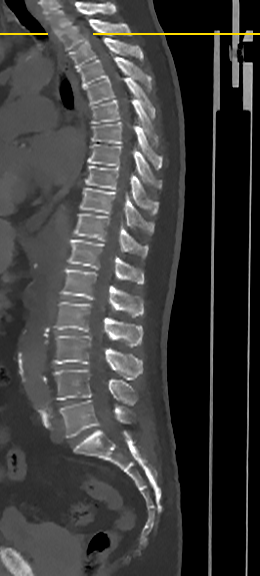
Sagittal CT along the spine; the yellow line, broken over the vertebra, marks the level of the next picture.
The slice is at T2.
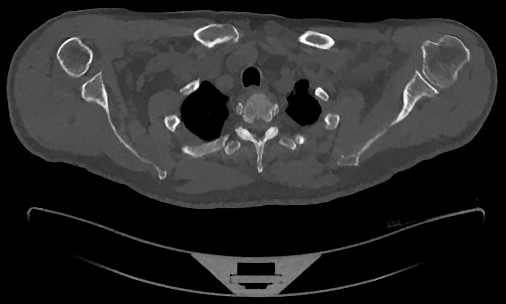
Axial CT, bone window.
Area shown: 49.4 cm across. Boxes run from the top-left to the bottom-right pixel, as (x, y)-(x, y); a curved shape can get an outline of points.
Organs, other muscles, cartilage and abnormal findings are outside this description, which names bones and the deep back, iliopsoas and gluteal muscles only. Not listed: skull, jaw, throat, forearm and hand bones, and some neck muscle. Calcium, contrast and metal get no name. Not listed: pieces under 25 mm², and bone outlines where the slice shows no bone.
T2 vertebra at (242, 98)-(272, 123). The part of T3 is at (226, 129)-(251, 155) and (276, 136)-(295, 149) and (267, 129)-(277, 137). The left 1st rib is at (315, 87)-(328, 101). Left 2nd rib at (323, 114)-(339, 129) and (274, 105)-(278, 113). The left 3rd rib is at (291, 135)-(308, 143). Right 1st rib: (180, 80)-(199, 95). The right 2nd rib is at (164, 116)-(179, 132) and (236, 103)-(242, 113). Right 3rd rib at (183, 137)-(228, 156). The left clavicle is at (276, 30)-(331, 48). The right clavicle is at (196, 23)-(238, 46). The left humerus is at (422, 35)-(469, 88). The right humerus is at (57, 36)-(91, 75). Left scapula: outline (416, 70) (421, 70) (427, 80) (438, 87) (438, 94) (421, 98) (404, 120) (391, 126) (370, 145) (355, 166) (339, 163) (342, 158) (352, 161) (370, 139) (398, 118) (405, 105) (405, 89). Right scapula: outline (96, 73) (100, 75) (108, 99) (109, 120) (115, 132) (136, 155) (165, 172) (165, 177) (159, 178) (152, 166) (141, 163) (116, 138) (102, 108) (84, 100) (84, 81). The left deep back muscles are at (264, 142)-(291, 169). The right deep back muscles are at (224, 144)-(254, 172).